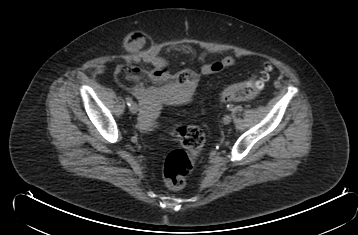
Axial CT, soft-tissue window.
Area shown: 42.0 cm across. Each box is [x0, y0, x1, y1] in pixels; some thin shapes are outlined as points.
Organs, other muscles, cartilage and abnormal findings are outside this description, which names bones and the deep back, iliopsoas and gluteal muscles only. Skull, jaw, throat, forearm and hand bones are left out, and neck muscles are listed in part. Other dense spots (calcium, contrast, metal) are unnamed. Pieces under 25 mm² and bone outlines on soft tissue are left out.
The slice passes through the pelvis.
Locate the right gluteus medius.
At [49, 91, 85, 145].
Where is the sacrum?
At [159, 197, 196, 209] and [148, 192, 155, 196].
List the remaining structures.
Right gluteus maximus: outline 57,140 83,149 128,171 137,180 147,198 138,198 111,183 69,169 58,156 55,144
Right iliopsoas: outline 81,75 119,97 123,105 121,111 116,115 112,114 95,93 81,82
Left gluteus medius: [249, 105, 310, 161]
Right gluteus minimus: outline 68,86 77,92 83,111 100,137 92,134 74,115 66,95
Left gluteus minimus: outline 292,99 297,99 299,105 287,126 255,146 260,138 279,123
Left gluteus maximus: [209, 161, 294, 199]
Left ilium: outline 289,87 294,87 296,92 287,103 277,125 258,139 243,157 232,160 231,154 236,141 271,112
Right ilium: [80, 86, 117, 142]
Left iliopsoas: outline 276,93 282,99 264,118 245,130 237,127 229,111 233,106 252,110 265,105